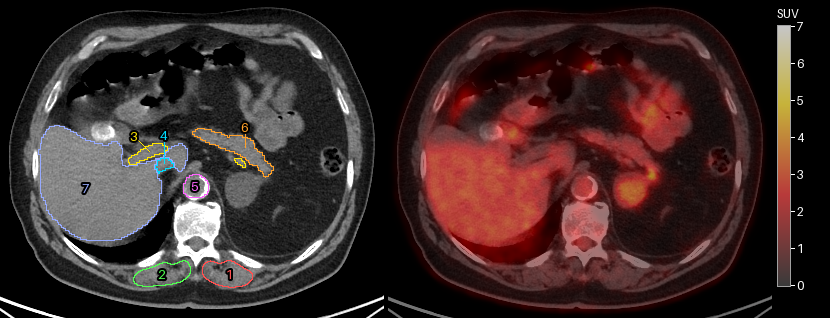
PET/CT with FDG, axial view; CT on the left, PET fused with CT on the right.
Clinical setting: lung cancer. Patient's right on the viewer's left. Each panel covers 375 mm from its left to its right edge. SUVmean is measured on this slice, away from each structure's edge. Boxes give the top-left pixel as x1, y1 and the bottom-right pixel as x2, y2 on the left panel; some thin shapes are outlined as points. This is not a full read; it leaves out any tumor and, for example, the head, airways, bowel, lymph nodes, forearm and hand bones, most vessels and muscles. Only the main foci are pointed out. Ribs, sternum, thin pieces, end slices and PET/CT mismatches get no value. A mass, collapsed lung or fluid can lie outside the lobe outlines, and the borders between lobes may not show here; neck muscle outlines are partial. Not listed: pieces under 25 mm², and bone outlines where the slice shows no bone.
Level of the lung bases and upper abdomen.
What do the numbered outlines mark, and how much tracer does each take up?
1: left deep back muscles, SUVmean about 0.8
2: right deep back muscles, SUVmean about 0.9
3: portal and splenic vein, SUVmean about 1.2, below the liver
4: inferior vena cava
5: aorta, SUVmean about 2.2, below the liver
6: pancreas, SUVmean about 1.9, below the liver
7: liver, SUVmean about 2.6
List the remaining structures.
Left adrenal gland: x1=238 y1=172 x2=261 y2=184
Gallbladder: x1=81 y1=126 x2=88 y2=136
Right lower lobe: outline 168,212 171,216 167,233 159,247 148,256 103,260 75,244 76,240 98,248 127,245 147,235 157,224 158,217; SUVmean about 1.5, below the liver
Stomach: x1=117 y1=75 x2=177 y2=124; SUVmean about 1.6, below the liver
Vertebra: x1=174 y1=203 x2=219 y2=264; SUVmean about 1.6
Right ribs: x1=45 y1=83 x2=58 y2=111 and x1=32 y1=152 x2=37 y2=178 and x1=64 y1=238 x2=96 y2=264 and x1=139 y1=251 x2=163 y2=265
Left ribs: x1=337 y1=90 x2=348 y2=113 and x1=347 y1=161 x2=352 y2=188 and x1=292 y1=241 x2=321 y2=263 and x1=230 y1=250 x2=260 y2=266